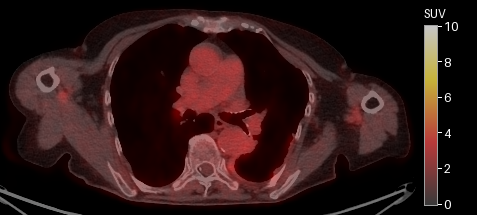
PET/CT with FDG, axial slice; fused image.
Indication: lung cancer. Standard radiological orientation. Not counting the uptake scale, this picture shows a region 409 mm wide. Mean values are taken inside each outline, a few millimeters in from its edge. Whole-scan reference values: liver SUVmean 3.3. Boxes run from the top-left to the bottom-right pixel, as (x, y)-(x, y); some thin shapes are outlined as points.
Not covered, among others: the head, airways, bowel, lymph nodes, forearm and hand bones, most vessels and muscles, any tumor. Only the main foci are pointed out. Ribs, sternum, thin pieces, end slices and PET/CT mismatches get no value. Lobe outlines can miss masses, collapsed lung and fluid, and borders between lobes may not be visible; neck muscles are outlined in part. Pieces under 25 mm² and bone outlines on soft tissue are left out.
Chest.
Left lower lobe (234, 128)-(289, 181): SUVmean 0.8, well below the liver. Right lower lobe, (122, 114)-(213, 185), SUVmean 0.7, well below the liver. The left upper lobe is at (219, 29)-(307, 141), SUVmean 0.5, well below the liver. Right upper lobe, (111, 25)-(205, 144), SUVmean 0.5, well below the liver. The aorta is at (189, 42)-(219, 75) and (219, 126)-(252, 155), SUVmean 2.8, below the liver. The pulmonary artery is at (180, 56)-(242, 109) and (252, 123)-(259, 132), SUVmean 2.7, below the liver. Left deep back muscles at (211, 183)-(233, 196). Right deep back muscles: (180, 182)-(201, 195). Left humerus, (362, 91)-(382, 113), SUVmean 0.6. Right humerus, (36, 67)-(58, 91), SUVmean 0.7. Left scapula: (270, 170)-(299, 197). The right scapula is at (108, 164)-(134, 196). Sternum at (197, 18)-(228, 32). The vertebrae (parts of two levels) are at outline (200, 135) (213, 140) (219, 152) (218, 170) (236, 188) (230, 188) (219, 179) (193, 178) (176, 189) (191, 172) (189, 142) and (200, 181)-(210, 192), SUVmean 1.7. Right ribs: (108, 59)-(116, 76) and (105, 93)-(110, 105) and (108, 114)-(113, 126) and (116, 139)-(121, 156) and (172, 158)-(190, 188) and (134, 179)-(170, 192). Left ribs at (261, 30)-(271, 42) and (304, 73)-(311, 86) and (309, 94)-(313, 103) and (305, 106)-(310, 116) and (295, 127)-(300, 140) and (220, 162)-(238, 186) and (265, 169)-(282, 187).